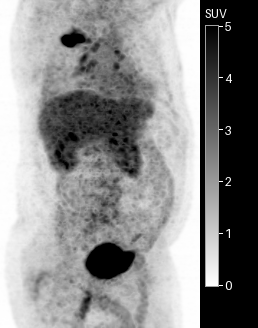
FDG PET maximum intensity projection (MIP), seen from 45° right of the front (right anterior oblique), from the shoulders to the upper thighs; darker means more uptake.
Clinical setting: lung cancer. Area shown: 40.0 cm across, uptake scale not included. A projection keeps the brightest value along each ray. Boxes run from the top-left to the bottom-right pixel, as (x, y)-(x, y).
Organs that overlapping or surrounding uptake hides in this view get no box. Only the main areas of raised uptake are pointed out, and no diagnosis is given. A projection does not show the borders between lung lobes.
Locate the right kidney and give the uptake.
At (48, 129)-(85, 172); peak above SUV 5, the top of the scale.
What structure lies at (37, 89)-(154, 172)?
Liver, projected value about SUV 3.7.
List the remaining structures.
Left kidney: (103, 132)-(145, 180); peak above SUV 5, the top of the scale
Urinary bladder: (83, 242)-(135, 280); peak above SUV 5, the top of the scale
There is a focus of increased uptake in the chest, right of the midline (peak above SUV 5, the top of the scale), at (59, 30)-(86, 47).